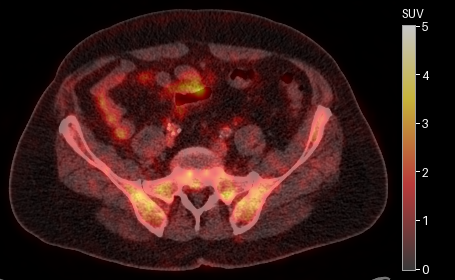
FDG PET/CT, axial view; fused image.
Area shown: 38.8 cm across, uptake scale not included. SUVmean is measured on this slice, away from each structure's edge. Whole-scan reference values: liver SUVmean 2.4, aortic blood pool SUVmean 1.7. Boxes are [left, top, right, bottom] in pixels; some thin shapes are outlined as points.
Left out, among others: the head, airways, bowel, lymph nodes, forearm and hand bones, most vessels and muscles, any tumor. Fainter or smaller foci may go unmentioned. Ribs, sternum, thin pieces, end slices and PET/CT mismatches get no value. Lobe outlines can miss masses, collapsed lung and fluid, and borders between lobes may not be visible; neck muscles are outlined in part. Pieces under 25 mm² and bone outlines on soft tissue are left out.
Pelvis.
| Structure | Location | Uptake |
|---|---|---|
| left iliac artery | [220, 128, 231, 136] | - |
| right iliac artery | [166, 123, 179, 135] | - |
| left iliac vein | [212, 140, 228, 155] | - |
| right iliac vein | [165, 134, 174, 147] | - |
| left deep back muscles | [203, 210, 227, 238] | SUVmean about 0.7 |
| right deep back muscles | [168, 210, 191, 239] | SUVmean about 0.8 |
| left gluteus maximus | [257, 200, 311, 235] | SUVmean about 0.5 |
| right gluteus maximus | [94, 208, 141, 238] | SUVmean about 0.6 |
| left gluteus medius | outline 331,126 338,128 341,137 341,153 334,178 284,204 268,207 268,200 279,186 320,152 | SUVmean about 0.7 |
| right gluteus medius | [55, 145, 130, 210] | SUVmean about 0.7 |
| left iliacus | outline 309,113 313,121 304,150 293,161 273,172 260,172 258,165 262,160 275,149 282,148 | SUVmean about 0.8 |
| left psoas | [234, 126, 265, 156] | SUVmean about 0.8 |
| right iliacus | outline 85,129 120,156 139,163 141,173 137,176 118,173 92,150 86,141 | SUVmean about 0.8 |
| right psoas | [132, 126, 164, 161] | SUVmean about 0.8 |
| left ilium | outline 317,105 330,109 330,115 313,152 271,189 254,224 235,235 229,217 235,205 248,195 254,184 254,174 262,179 278,177 299,159 311,136 | SUVmean about 2.2 |
| right ilium | outline 69,114 76,117 85,142 98,159 123,179 141,180 145,195 167,217 161,236 140,222 131,200 122,189 66,141 60,132 60,123 | SUVmean about 2.1 |
| sacrum | [143, 165, 253, 225] | SUVmean about 2.2 |
| vertebra | [182, 148, 208, 153] | - |